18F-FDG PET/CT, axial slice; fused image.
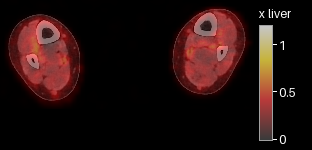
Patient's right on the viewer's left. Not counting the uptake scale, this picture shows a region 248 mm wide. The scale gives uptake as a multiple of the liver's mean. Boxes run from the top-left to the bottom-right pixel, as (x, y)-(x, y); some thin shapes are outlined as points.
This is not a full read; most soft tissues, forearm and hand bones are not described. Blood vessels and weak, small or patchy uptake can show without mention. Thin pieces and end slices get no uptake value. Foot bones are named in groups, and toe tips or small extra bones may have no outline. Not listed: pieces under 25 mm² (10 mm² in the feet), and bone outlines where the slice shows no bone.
Lower legs.
Left fibula: (217, 46)-(228, 60). Right fibula: (26, 53)-(39, 68). Left tibia (193, 12)-(217, 37): mean uptake 0.1 times the liver's. Right tibia (35, 21)-(59, 45): mean uptake 0.1 times the liver's.